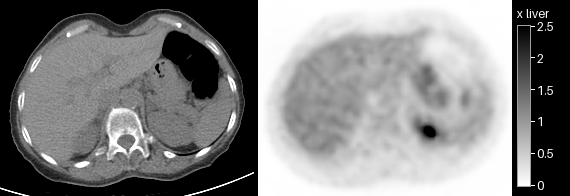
18F-FDG PET/CT, axial slice; CT on the left, PET in inverted gray scale on the right.
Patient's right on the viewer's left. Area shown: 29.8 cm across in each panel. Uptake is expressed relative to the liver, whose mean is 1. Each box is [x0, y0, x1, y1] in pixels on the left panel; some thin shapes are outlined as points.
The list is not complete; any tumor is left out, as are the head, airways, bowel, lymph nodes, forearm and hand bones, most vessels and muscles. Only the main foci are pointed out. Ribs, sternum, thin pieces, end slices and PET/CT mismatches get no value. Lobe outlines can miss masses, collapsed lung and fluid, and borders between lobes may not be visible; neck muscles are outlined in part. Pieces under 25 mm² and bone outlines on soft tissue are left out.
Abdomen.
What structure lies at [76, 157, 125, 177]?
Right paraspinal muscles, about 0.3 x liver.
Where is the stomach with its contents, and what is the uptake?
At [149, 59, 187, 103]; about 1.2 x liver.
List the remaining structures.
Left paraspinal muscles: [134, 153, 184, 172]; about 0.3 x liver
Aorta: [121, 88, 142, 108]; about 0.8 x liver
Pancreas: [157, 97, 192, 114]
Vertebra: [107, 109, 148, 158]; about 0.8 x liver
Spleen: [190, 98, 228, 145]; about 0.8 x liver
Liver: [25, 28, 167, 159]; here 1.0 times the whole liver's mean
IVC: [100, 91, 116, 106]
Right ribs: [31, 56, 40, 71] and [19, 92, 23, 109] and [23, 128, 30, 143] and [42, 154, 54, 163] and [75, 162, 88, 166]
Left adrenal: [148, 102, 152, 109]
Left ribs: [207, 42, 218, 53] and [228, 77, 235, 90] and [228, 113, 235, 129] and [196, 147, 209, 156] and [165, 152, 174, 156]
Left kidney: [148, 111, 189, 146]; about 1.7 x liver
On PET there is increased uptake at [164, 125, 177, 137], in or next to the left kidney (peak above the display maximum of 2.5 x liver).